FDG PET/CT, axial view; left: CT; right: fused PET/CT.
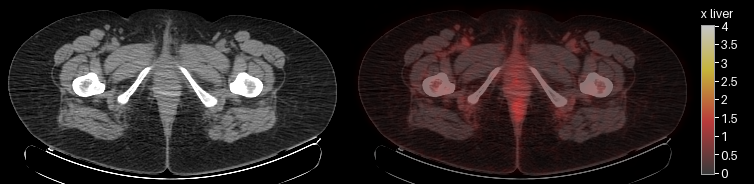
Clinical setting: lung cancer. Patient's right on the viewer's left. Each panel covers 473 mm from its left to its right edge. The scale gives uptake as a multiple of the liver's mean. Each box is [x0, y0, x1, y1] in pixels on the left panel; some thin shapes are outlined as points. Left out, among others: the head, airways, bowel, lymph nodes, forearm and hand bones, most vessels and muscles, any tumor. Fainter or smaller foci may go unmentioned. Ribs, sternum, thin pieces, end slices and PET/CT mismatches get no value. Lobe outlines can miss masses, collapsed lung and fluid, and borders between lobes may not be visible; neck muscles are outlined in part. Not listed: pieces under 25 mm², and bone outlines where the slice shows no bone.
The slice passes through the pelvis.
On this slice:
- Left gluteus maximus: [210, 102, 273, 139]; mean uptake 0.2 times the liver's
- Right gluteus maximus: [63, 101, 121, 138]; mean uptake 0.2 times the liver's
- Left iliopsoas: [234, 56, 246, 72]
- Right iliopsoas: [90, 58, 99, 72]
- Left inferior pubic (ischiopubic) ramus and ischium: outline 176,64 185,69 202,90 214,97 215,104 206,106 202,102; mean uptake 0.3 times the liver's
- Right inferior pubic (ischiopubic) ramus and ischium: outline 148,67 150,68 149,70 126,102 120,103 118,97
- Left femur: [230, 73, 262, 97]; mean uptake 0.4 times the liver's
- Right femur: [72, 73, 103, 96]; mean uptake 0.5 times the liver's